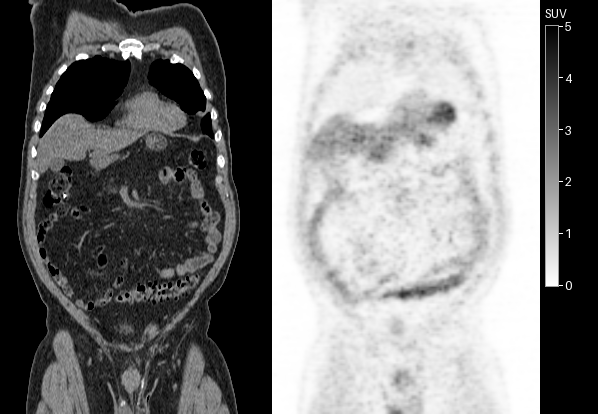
[18F]FDG PET/CT, coronal view; CT on the left, PET in inverted gray scale on the right.
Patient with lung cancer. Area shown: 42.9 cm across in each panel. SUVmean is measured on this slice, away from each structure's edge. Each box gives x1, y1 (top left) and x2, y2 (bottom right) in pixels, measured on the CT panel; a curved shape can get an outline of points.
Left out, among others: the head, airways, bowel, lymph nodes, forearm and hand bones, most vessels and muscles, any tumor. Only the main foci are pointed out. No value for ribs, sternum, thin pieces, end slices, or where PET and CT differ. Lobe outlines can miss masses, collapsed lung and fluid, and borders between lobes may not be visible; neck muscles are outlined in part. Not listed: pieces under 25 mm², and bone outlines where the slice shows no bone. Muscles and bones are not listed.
The plane lies in the front part of the trunk.
[{"structure": "urinary bladder", "location": "x1=125 y1=326 x2=128 y2=331"}, {"structure": "gallbladder", "location": "x1=49 y1=159 x2=63 y2=171", "uptake": "SUVmean about 1.1, below the liver"}, {"structure": "liver", "location": "x1=37 y1=114 x2=142 y2=171", "uptake": "SUVmean about 1.8"}, {"structure": "left lower lobe", "location": "x1=202 y1=116 x2=211 y2=136"}, {"structure": "right lower lobe", "location": "outline 59,101 70,105 75,111 66,111 56,117 40,136 43,118 49,103 58,103", "uptake": "SUVmean about 0.3, well below the liver"}, {"structure": "right middle lobe", "location": "x1=50 y1=79 x2=120 y2=121", "uptake": "SUVmean about 0.4, well below the liver"}, {"structure": "left upper lobe", "location": "x1=148 y1=60 x2=205 y2=113", "uptake": "SUVmean about 0.4, well below the liver"}, {"structure": "right upper lobe", "location": "x1=61 y1=56 x2=129 y2=91", "uptake": "SUVmean about 0.4, well below the liver"}, {"structure": "stomach", "location": "x1=145 y1=133 x2=166 y2=149 and x1=91 y1=154 x2=119 y2=168", "uptake": "SUVmean about 1.8, similar to the liver"}, {"structure": "myocardium", "location": "x1=160 y1=103 x2=185 y2=128", "uptake": "peak SUV 4.1 in this picture"}, {"structure": "left ventricle", "location": "x1=172 y1=114 x2=177 y2=121"}, {"structure": "right ventricle", "location": "x1=120 y1=90 x2=172 y2=132", "uptake": "SUVmean about 1.4, below the liver"}]